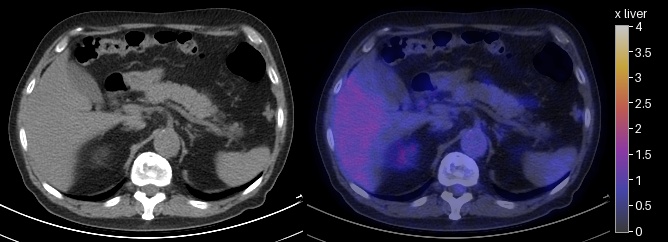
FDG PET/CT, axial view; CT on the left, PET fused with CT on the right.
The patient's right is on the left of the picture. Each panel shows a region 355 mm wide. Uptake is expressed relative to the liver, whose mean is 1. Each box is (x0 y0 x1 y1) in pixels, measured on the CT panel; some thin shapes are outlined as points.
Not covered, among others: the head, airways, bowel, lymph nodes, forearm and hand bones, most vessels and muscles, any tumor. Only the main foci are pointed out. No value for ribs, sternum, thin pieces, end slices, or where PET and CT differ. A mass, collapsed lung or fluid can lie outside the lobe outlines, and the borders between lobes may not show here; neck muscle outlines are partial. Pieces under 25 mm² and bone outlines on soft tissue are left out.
Level of the lung bases and upper abdomen.
The left adrenal gland is at (184 127 198 143). Right adrenal gland: (123 128 131 131). Gallbladder, (67 64 100 101), mean uptake 0.5 times the liver's. Right kidney: (94 147 107 161). Liver (26 51 136 187): here 1.0 times the whole liver's mean. Left lower lobe: outline 253,180 248,186 241,190 235,190 216,199 202,199 189,190 191,189 192,191 203,194 219,194 243,187. The right lower lobe is at (92 184 120 200). Pancreas, (144 82 214 120) and (228 123 242 135), mean uptake 0.4 times the liver's. The spleen is at (216 147 269 186), mean uptake 0.6 times the liver's. The stomach is at (123 68 163 90), mean uptake 0.5 times the liver's. Aorta, (153 129 179 156), mean uptake 0.8 times the liver's. Inferior vena cava: (124 118 145 128). Portal and splenic vein at outline 167,103 173,103 179,106 192,118 198,121 205,121 220,133 213,131 207,124 192,122 181,115 177,110 171,108 and (124 103 139 113). The left deep back muscles are at (155 199 199 216), mean uptake 0.3 times the liver's. The right deep back muscles are at (100 199 142 215), mean uptake 0.3 times the liver's. Vertebrae (parts of two levels) at (131 152 171 186) and (135 192 143 195) and (158 194 164 197) and (135 195 162 219). Right ribs at (27 80 34 93) and (20 129 26 149) and (44 184 61 198) and (105 197 120 205). Left ribs at (269 69 277 83) and (278 109 282 126) and (243 178 261 194) and (189 201 206 207).